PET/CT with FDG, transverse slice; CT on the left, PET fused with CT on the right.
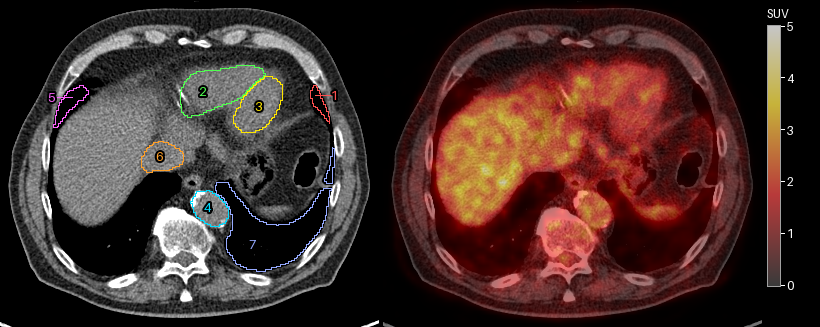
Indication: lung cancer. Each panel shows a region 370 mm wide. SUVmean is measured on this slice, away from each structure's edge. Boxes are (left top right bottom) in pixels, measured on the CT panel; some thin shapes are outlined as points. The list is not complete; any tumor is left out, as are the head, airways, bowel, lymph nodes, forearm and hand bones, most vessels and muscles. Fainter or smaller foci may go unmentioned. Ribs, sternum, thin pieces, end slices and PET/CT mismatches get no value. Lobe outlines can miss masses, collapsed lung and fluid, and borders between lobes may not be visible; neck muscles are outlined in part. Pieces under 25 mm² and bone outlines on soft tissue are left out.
Lower chest and upper abdomen.
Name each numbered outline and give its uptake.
1: left upper lobe
2: right ventricle, SUVmean 2.2
3: myocardium, SUVmean 2.0
4: aorta, SUVmean 2.3
5: right middle lobe
6: inferior vena cava, SUVmean 2.3
7: left lower lobe, SUVmean 0.6
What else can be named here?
Liver: (53 93 154 226); SUVmean 2.8
Right lower lobe: (49 173 180 275); SUVmean 0.7
Spleen: (255 205 292 220)
Stomach: (244 162 268 190)
Left deep back muscles: (192 275 246 298); SUVmean 0.9
Right deep back muscles: (126 278 179 300); SUVmean 0.8
Vertebrae (parts of two levels): (155 211 212 283) and (181 290 191 300); SUVmean 1.9
Right ribs: (61 72 72 89) and (43 136 49 167) and (41 191 51 217) and (53 245 75 272) and (107 275 136 286)
Left ribs: (312 71 323 86) and (333 127 343 155) and (330 181 339 204) and (300 235 325 266) and (242 274 271 284)